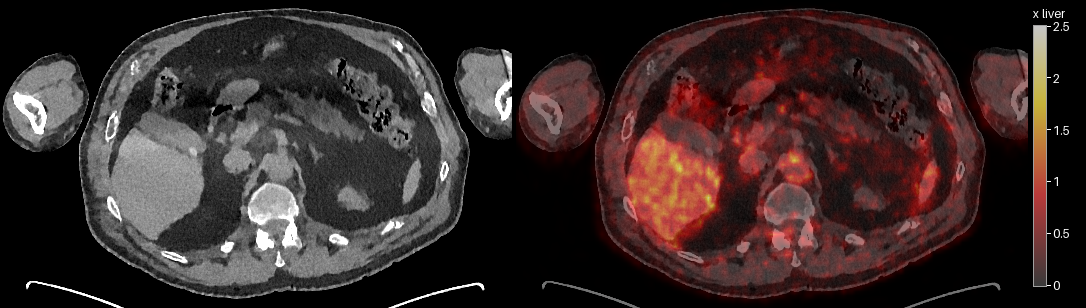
PET/CT with FDG, transverse slice; CT on the left, PET fused with CT on the right.
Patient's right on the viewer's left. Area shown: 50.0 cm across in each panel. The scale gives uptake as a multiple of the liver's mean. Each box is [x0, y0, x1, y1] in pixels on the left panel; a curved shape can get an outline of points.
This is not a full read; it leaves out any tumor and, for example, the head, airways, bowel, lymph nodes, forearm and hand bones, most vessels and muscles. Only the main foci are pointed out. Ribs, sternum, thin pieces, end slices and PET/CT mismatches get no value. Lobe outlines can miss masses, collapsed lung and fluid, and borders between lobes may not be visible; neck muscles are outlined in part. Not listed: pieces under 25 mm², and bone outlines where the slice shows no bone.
Abdominal level.
Anatomy and uptake:
- Left adrenal gland: [308, 146, 323, 160]
- Gallbladder: [140, 112, 205, 155]; mean uptake 0.3 times the liver's
- Left kidney: [336, 184, 370, 211]
- Liver: [112, 129, 201, 239]; here 1.1 times the whole liver's mean
- Pancreas: [285, 92, 361, 139] and [244, 97, 272, 122]; mean uptake 0.3 times the liver's
- Spleen: [405, 164, 418, 197]
- Stomach: [219, 80, 257, 107]; mean uptake 0.6 times the liver's
- Aorta: [264, 154, 292, 180]; mean uptake 0.8 times the liver's
- Inferior vena cava: [222, 148, 251, 171]; mean uptake 0.6 times the liver's
- Portal and splenic vein: [233, 120, 263, 142] and [270, 112, 297, 122]; mean uptake 0.5 times the liver's
- Left deep back muscles: [288, 236, 360, 274]; mean uptake 0.3 times the liver's
- Right deep back muscles: [194, 247, 273, 282]; mean uptake 0.2 times the liver's
- Left humerus: [496, 78, 511, 119]; mean uptake 0.2 times the liver's
- Right humerus: [14, 89, 46, 134]; mean uptake 0.2 times the liver's
- Vertebrae (parts of two levels): [248, 182, 300, 248] and [257, 230, 267, 246] and [281, 232, 293, 246] and [261, 236, 273, 249] and [275, 252, 283, 266]; mean uptake 0.2 times the liver's
- Right ribs: [106, 113, 117, 141] and [107, 196, 120, 220] and [221, 243, 233, 251] and [161, 252, 187, 262]
- Left ribs: [423, 93, 436, 115] and [440, 162, 448, 180] and [381, 221, 404, 234] and [329, 235, 347, 243]